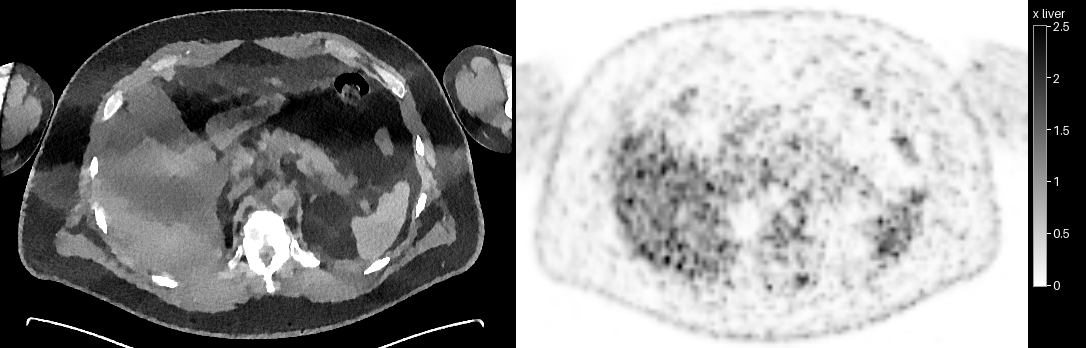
PET/CT with FDG, axial slice; left: CT; right: PET, darker meaning more uptake.
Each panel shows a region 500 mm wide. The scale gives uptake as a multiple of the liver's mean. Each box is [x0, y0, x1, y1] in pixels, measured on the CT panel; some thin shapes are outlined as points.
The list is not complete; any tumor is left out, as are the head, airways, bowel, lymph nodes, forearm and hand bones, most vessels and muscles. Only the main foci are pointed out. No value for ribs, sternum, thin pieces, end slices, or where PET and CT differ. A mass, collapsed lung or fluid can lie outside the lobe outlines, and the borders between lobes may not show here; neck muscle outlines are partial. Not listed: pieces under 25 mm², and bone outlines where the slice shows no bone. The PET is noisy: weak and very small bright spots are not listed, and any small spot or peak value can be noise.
Abdomen.
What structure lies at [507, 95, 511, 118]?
Left humerus.
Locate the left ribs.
At [392, 82, 404, 96] and [417, 136, 422, 155] and [415, 194, 425, 216] and [290, 241, 318, 266] and [365, 257, 388, 273].
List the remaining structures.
Vertebrae (parts of two levels): [242, 212, 291, 266] and [252, 264, 274, 292]; about 0.9 x liver
Stomach with its contents: outline 269,93 280,95 277,106 235,134 213,123 216,116 224,113 255,110 259,99; about 0.6 x liver
Left paraspinal muscles: [275, 268, 351, 298]; about 0.4 x liver
Gallbladder: [136, 96, 197, 149]; about 0.4 x liver
Left adrenal: [308, 185, 317, 200]
IVC: [230, 175, 254, 195]; about 0.8 x liver
Left kidney: [330, 222, 338, 232]
Right adrenal: [222, 192, 238, 204]
Liver: [100, 118, 229, 266] and [143, 87, 168, 101] and [132, 102, 135, 112]; here 1.1 times the whole liver's mean
Right ribs: [104, 96, 120, 119] and [91, 157, 97, 176] and [95, 211, 105, 232] and [229, 248, 242, 265] and [152, 276, 176, 287]
Spleen: [353, 181, 409, 260]; about 1.1 x liver
Aorta: [273, 187, 295, 207]; about 1.1 x liver
Portal or splenic vein: [233, 150, 255, 168] and [293, 155, 312, 175] and [364, 204, 369, 211]; about 0.7 x liver
Pancreas: outline 262,127 270,130 281,127 301,138 312,139 337,161 341,172 357,179 357,192 345,194 327,186 295,152 258,151 250,138 258,138; about 0.6 x liver
Right paraspinal muscles: [186, 268, 263, 307]; about 0.3 x liver